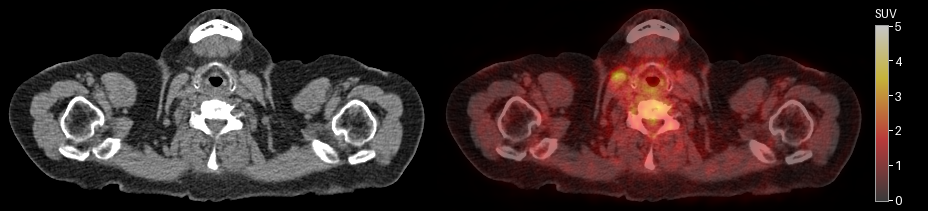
[18F]FDG PET/CT, transverse slice; CT on the left, PET fused with CT on the right.
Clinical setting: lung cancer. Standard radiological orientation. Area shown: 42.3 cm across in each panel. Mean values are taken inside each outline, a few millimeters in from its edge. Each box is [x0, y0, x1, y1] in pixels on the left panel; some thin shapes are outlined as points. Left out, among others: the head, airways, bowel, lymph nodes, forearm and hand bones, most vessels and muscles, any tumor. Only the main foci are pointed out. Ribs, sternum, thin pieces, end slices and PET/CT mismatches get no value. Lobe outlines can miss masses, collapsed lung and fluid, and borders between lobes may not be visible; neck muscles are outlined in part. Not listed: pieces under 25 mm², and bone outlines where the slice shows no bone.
Level of the middle cervical spine.
[{"structure": "left deep back muscles (part)", "location": "[220, 141, 244, 167]", "uptake": "SUVmean 1.2"}, {"structure": "right deep back muscles (part)", "location": "[181, 137, 205, 163]", "uptake": "SUVmean 0.9"}, {"structure": "left clavicle", "location": "[311, 141, 336, 161]", "uptake": "SUVmean 1.1"}, {"structure": "right clavicle", "location": "[94, 139, 120, 158]", "uptake": "SUVmean 1.2"}, {"structure": "left humerus", "location": "[332, 99, 376, 146]", "uptake": "SUVmean 0.6"}, {"structure": "right humerus", "location": "[61, 96, 103, 143]", "uptake": "SUVmean 0.7"}, {"structure": "left scapula", "location": "[349, 147, 374, 164]"}, {"structure": "right scapula", "location": "[60, 142, 88, 160]"}, {"structure": "cervical vertebrae (parts of three levels)", "location": "[203, 100, 225, 107] and [191, 104, 242, 133] and [208, 151, 216, 168]"}]